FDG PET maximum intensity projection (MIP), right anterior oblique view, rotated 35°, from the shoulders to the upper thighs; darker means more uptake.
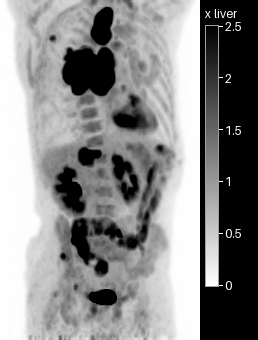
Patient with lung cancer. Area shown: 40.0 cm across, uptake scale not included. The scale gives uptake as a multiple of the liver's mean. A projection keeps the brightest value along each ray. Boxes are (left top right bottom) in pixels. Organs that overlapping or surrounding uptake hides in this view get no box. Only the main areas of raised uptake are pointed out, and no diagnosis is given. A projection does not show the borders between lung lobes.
Heart, (84 70 157 135), peak over 2.5 x liver, where the scale ends. The left kidney is at (102 147 147 205), peak over 2.5 x liver, where the scale ends. The right kidney is at (44 159 88 218), peak over 2.5 x liver, where the scale ends. Urinary bladder (85 289 120 308): peak over 2.5 x liver, where the scale ends.
An area of increased uptake lies in the chest, covering (61 7 117 95); peak over 2.5 x liver, where the scale ends. There is a focus of increased uptake over the liver (peak over 2.5 x liver, where the scale ends), at (77 147 101 165). A focus of increased uptake lies in the lower chest or upper abdomen, left of the midline, at (156 144 165 153); peak over 2.5 x liver, where the scale ends. A focus of increased uptake lies in the right lung field, in or next to the right upper lobe, at (48 34 56 43); peak uptake 2.4 times the liver's mean. A focus of increased uptake lies in the lower neck, left of the midline, at (122 0 134 10); peak uptake 1.7 times the liver's mean. A focus of increased uptake lies in the lower neck, right of the midline, at (89 0 97 5); peak uptake 1.7 times the liver's mean.
Further increased uptake at (117 212 150 250), (93 257 109 275) and (150 197 156 208) (brightest of these: peak over 2.5 x liver, where the scale ends) lies outside the named organs, though on this projection it may overlap them. There is also increased uptake at (70 217 96 265), (90 219 118 240) and (145 167 155 190) on this projection (brightest of these: peak over 2.5 x liver, where the scale ends).